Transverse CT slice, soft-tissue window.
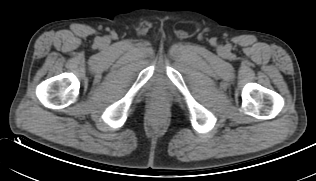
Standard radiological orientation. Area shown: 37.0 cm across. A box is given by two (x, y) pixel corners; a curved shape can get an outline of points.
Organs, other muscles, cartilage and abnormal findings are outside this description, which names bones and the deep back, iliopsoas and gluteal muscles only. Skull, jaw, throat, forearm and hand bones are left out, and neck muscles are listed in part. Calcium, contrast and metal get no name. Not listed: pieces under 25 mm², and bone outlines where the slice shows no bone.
The slice passes through the pelvis.
Structures:
Left ischiopubic ramus and ischium: outline (167, 65) (179, 73) (192, 98) (215, 118) (214, 124) (207, 131) (199, 132) (194, 128) (189, 107) (167, 75)
Right ischiopubic ramus and ischium: outline (149, 66) (153, 66) (153, 71) (132, 96) (125, 120) (120, 126) (111, 127) (102, 118) (102, 114) (126, 95) (141, 71)
Left femur: (241, 82)-(284, 119)
Right femur: (35, 72)-(79, 109)
Left gluteus maximus: (170, 119)-(293, 159)
Right gluteus maximus: (21, 107)-(135, 154)
Left iliopsoas muscle: (240, 63)-(254, 81)
Right iliopsoas muscle: (67, 53)-(84, 73)